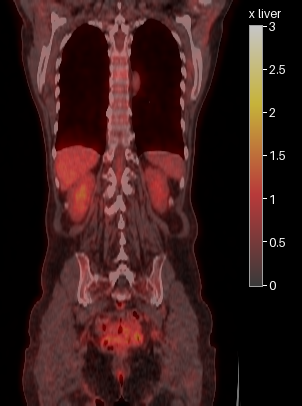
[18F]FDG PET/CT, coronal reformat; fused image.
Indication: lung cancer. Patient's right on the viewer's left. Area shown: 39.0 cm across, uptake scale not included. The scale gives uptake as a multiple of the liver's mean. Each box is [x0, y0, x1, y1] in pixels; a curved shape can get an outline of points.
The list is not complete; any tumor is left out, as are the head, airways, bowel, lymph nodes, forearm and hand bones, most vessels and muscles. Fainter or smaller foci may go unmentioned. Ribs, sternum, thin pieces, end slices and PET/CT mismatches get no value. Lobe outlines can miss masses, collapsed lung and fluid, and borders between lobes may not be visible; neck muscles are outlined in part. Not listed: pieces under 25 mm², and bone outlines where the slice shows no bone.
The plane lies in the back part of the trunk.
| Structure | Location | Uptake |
|---|---|---|
| left kidney | [147, 169, 168, 211] | mean uptake 0.9 times the liver's |
| right kidney | [67, 175, 94, 221] | mean uptake 1.1 times the liver's |
| liver | [57, 147, 99, 190] | mean uptake on this slice 1.0 times the whole liver's mean |
| left lower lobe | [131, 47, 183, 155] | mean uptake 0.2 times the liver's |
| right lower lobe | [56, 50, 107, 152] | mean uptake 0.3 times the liver's |
| left upper lobe | [132, 22, 179, 65] | mean uptake 0.2 times the liver's |
| right upper lobe | [63, 25, 106, 58] | mean uptake 0.2 times the liver's |
| spleen | [145, 150, 184, 177] | mean uptake 0.7 times the liver's |
| aorta | [132, 72, 140, 93] | - |
| left deep back muscles | [126, 187, 159, 261] and [122, 3, 136, 21] | mean uptake 0.3 times the liver's |
| right deep back muscles | [83, 209, 117, 264] and [99, 3, 116, 24] | mean uptake 0.3 times the liver's |
| left gluteus maximus | [160, 284, 201, 402] | mean uptake 0.3 times the liver's |
| right gluteus maximus | [35, 284, 81, 405] | mean uptake 0.3 times the liver's |
| left gluteus medius | [163, 262, 176, 296] | mean uptake 0.2 times the liver's |
| right gluteus medius | [61, 256, 79, 296] | mean uptake 0.3 times the liver's |
| left ilium | [149, 256, 165, 305] | mean uptake 0.5 times the liver's |
| right ilium | [75, 253, 93, 305] | mean uptake 0.6 times the liver's |
| sacrum | outline 119,265 126,265 126,268 134,275 134,281 139,281 140,278 147,278 147,286 152,294 151,302 148,302 143,296 133,293 130,281 125,274 119,274 110,289 104,289 103,293 96,296 92,302 89,302 89,290 96,286 95,275 101,275 102,278 106,278 108,281 110,272 116,272 and [112, 290, 129, 299] | mean uptake 0.5 times the liver's |
| left humerus | [199, 0, 210, 5] | - |
| left scapula | outline 181,16 190,16 191,40 193,46 198,47 201,56 201,83 195,99 191,99 194,83 191,41 186,28 177,21 | mean uptake 0.3 times the liver's |
| right scapula | outline 51,12 55,12 59,19 65,19 65,21 61,27 57,27 53,31 50,52 44,72 44,83 40,90 37,83 37,75 42,47 47,47 51,40 | mean uptake 0.3 times the liver's |
| vertebrae (parts of 16 levels) | [117, 3, 120, 8] and [114, 16, 124, 24] and [100, 22, 116, 33] and [122, 22, 134, 30] and [111, 34, 117, 52] and [122, 37, 127, 52] and [111, 53, 127, 68] and [110, 69, 127, 80] and [109, 81, 127, 96] and [107, 97, 129, 111] and [107, 112, 129, 127] and [108, 128, 130, 146] and [107, 147, 114, 161] and [125, 150, 131, 158] and [103, 169, 115, 193] and [122, 169, 135, 193] and [103, 184, 110, 196] and [128, 184, 133, 193] and [109, 194, 124, 211] and [104, 206, 107, 214] and [118, 215, 124, 227] and [119, 231, 125, 243] and [114, 247, 126, 261] | mean uptake 0.6 times the liver's |
| right ribs | [89, 22, 101, 27] and [60, 34, 70, 49] and [106, 34, 109, 40] and [56, 59, 60, 68] and [56, 75, 58, 83] and [56, 87, 58, 96] and [56, 103, 58, 111] and [54, 122, 57, 133] and [52, 147, 55, 158] and [104, 153, 106, 161] and [56, 178, 58, 186] | - |
| left ribs | [136, 19, 144, 24] and [172, 31, 180, 46] and [128, 34, 132, 43] and [180, 53, 184, 61] and [182, 69, 185, 77] and [180, 81, 184, 93] and [180, 97, 183, 108] and [181, 119, 184, 130] and [185, 147, 187, 158] and [132, 153, 137, 165] and [180, 178, 183, 186] and [169, 200, 173, 205] | - |